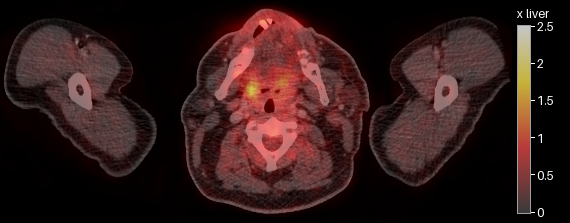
PET/CT with FDG, transverse slice; fused image.
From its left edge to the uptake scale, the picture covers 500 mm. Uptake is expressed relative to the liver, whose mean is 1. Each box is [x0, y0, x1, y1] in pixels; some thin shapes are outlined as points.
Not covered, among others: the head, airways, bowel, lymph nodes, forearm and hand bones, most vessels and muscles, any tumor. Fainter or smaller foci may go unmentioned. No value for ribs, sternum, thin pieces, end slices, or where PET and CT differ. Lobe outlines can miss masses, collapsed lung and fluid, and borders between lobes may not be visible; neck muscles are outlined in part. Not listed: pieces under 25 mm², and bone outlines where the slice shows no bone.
Level of the upper cervical spine.
The left humerus is at [434, 73, 457, 110], mean uptake 0.3 times the liver's. The right humerus is at [68, 71, 91, 108], mean uptake 0.3 times the liver's. Cervical vertebra outline 271,118 280,123 296,123 296,127 286,127 285,132 294,134 295,138 274,161 276,168 269,171 268,159 256,145 248,142 245,129 251,121 248,128 256,131 260,128 257,120 263,124: mean uptake 0.8 times the liver's.
Focal uptake at the level of the upper neck, right of the midline, in front of the spine, at [247, 84, 256, 96]: peak uptake 1.9 times the liver's mean.